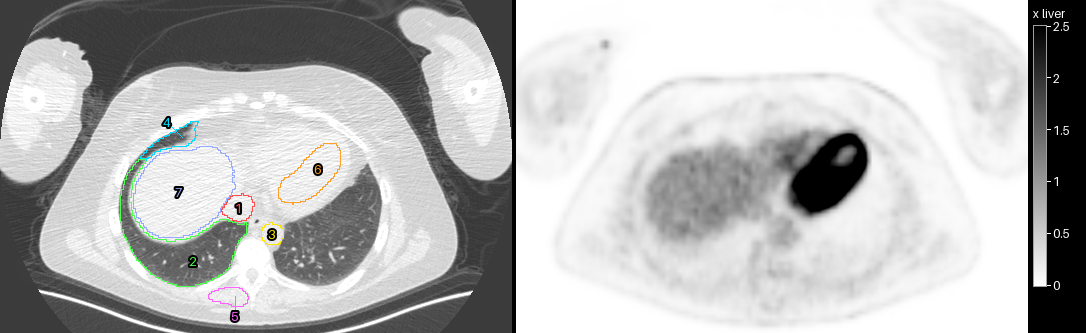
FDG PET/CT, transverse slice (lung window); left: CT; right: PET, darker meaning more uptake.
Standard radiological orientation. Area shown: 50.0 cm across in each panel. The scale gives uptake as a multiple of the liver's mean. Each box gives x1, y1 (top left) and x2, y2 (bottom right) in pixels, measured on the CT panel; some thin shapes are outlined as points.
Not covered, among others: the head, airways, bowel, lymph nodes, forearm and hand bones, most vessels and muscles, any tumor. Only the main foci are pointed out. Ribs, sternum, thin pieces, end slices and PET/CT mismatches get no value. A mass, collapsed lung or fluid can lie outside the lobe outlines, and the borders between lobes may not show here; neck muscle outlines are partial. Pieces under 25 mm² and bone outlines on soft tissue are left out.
Level of the lung bases and upper abdomen.
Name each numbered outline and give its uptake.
1: inferior vena cava, mean uptake 0.9 times the liver's
2: right lower lobe, mean uptake 0.3 times the liver's
3: aorta, mean uptake 0.8 times the liver's
4: right middle lobe
5: right deep back muscles, mean uptake 0.3 times the liver's
6: left ventricle, above 2.5 times the liver's mean, the top of the scale
7: liver, mean uptake on this slice 1.1 times the whole liver's mean
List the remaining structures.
Left lower lobe: x1=273 y1=184 x2=381 y2=286; mean uptake 0.2 times the liver's
Left upper lobe: x1=345 y1=164 x2=375 y2=189
Myocardium: outline 321,136 334,136 344,142 350,160 347,175 316,209 297,215 284,212 269,193 269,177 306,143; above 2.5 times the liver's mean, the top of the scale
Right ventricle: x1=249 y1=125 x2=322 y2=178; mean uptake 1.2 times the liver's
Left deep back muscles: x1=257 y1=287 x2=300 y2=307; mean uptake 0.3 times the liver's
Left humerus: x1=464 y1=78 x2=486 y2=104; mean uptake 0.2 times the liver's
Right humerus: x1=23 y1=86 x2=44 y2=111; mean uptake 0.2 times the liver's
Sternum: x1=251 y1=102 x2=263 y2=108
Vertebrae (parts of two levels): x1=237 y1=239 x2=268 y2=281 and x1=246 y1=288 x2=257 y2=299
Right ribs: x1=154 y1=120 x2=180 y2=136 and x1=115 y1=157 x2=128 y2=182 and x1=109 y1=210 x2=119 y2=232 and x1=124 y1=250 x2=146 y2=278 and x1=198 y1=265 x2=238 y2=290
Left ribs: x1=330 y1=118 x2=367 y2=149 and x1=380 y1=179 x2=390 y2=201 and x1=375 y1=223 x2=387 y2=250 and outline 267,266 280,276 293,280 308,289 294,289 281,284 266,273 and x1=334 y1=270 x2=364 y2=293